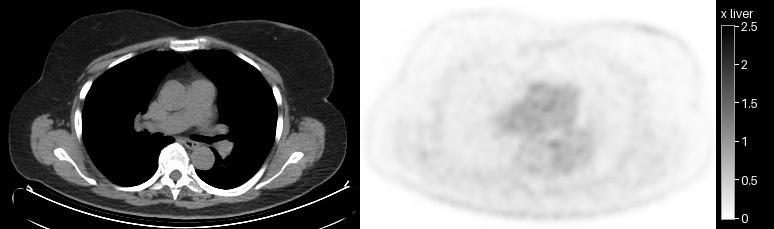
18F-FDG PET/CT, axial slice; left: CT; right: PET, darker meaning more uptake.
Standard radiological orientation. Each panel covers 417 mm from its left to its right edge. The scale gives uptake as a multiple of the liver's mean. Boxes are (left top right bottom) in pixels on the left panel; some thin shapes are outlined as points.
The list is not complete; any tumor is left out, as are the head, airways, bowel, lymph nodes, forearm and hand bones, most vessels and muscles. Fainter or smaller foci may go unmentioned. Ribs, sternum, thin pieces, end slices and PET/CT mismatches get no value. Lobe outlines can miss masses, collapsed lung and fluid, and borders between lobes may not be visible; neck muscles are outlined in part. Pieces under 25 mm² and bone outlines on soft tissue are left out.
Thoracic level.
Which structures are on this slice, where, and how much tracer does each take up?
The lower lobe of the left lung is at (195 149 265 188), about 0.3 x liver. Lower lobe of the right lung (92 136 173 185): about 0.3 x liver. Upper lobe of the left lung (188 51 276 155): about 0.2 x liver. Upper lobe of the right lung, (83 52 183 157), about 0.2 x liver. The aorta is at (160 81 187 108) and (190 145 214 170), about 0.7 x liver. The pulmonary artery is at (151 80 214 132) and (220 142 231 153), about 0.7 x liver. Left paraspinal muscles, (180 188 204 202), about 0.3 x liver. Right paraspinal muscles at (144 187 170 199). The left scapula is at (256 152 302 188). Right scapula: outline 57,148 64,150 80,172 84,176 92,179 95,183 91,183 83,177 71,162 60,159 54,152. Sternum: (172 40 197 51). Vertebrae (parts of two levels): outline 174,144 185,152 188,159 186,175 200,191 193,190 186,184 177,186 182,177 177,168 171,170 167,176 173,183 172,186 164,183 159,188 151,188 165,175 165,165 160,159 163,150 and (172 189 178 198). The right ribs are at (109 54 130 67) and (80 81 91 98) and (75 111 80 139) and outline 160,165 163,170 162,174 148,187 131,191 119,189 143,184 155,174. Left ribs at (239 54 258 68) and (273 87 280 104) and (276 117 282 140) and outline 191,166 199,179 220,190 236,189 263,171 245,191 223,195 203,189 189,174.